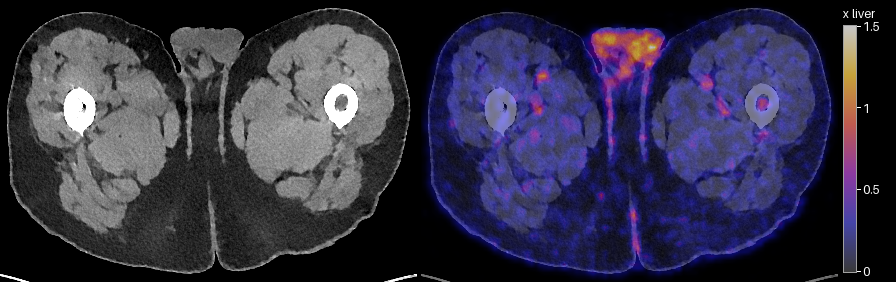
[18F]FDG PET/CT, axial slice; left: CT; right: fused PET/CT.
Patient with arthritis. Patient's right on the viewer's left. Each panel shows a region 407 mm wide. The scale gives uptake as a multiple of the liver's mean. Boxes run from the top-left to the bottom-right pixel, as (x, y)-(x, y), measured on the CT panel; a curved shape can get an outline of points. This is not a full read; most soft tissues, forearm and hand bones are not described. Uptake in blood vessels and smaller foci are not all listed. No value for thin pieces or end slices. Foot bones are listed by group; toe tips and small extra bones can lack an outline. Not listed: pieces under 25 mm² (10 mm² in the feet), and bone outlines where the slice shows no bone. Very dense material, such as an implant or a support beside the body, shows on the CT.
Thighs.
On this slice:
Left gluteus maximus: (319, 152)-(356, 205); mean uptake 0.2 times the liver's
Right gluteus maximus: (65, 164)-(117, 222); mean uptake 0.2 times the liver's
Left femur: (324, 82)-(358, 127); mean uptake 0.2 times the liver's
Right femur: (63, 87)-(94, 133); mean uptake 0.2 times the liver's
An area of increased uptake lies between the thighs, covering (173, 32)-(239, 64); peak above 1.5 times the liver's mean, the top of the scale.